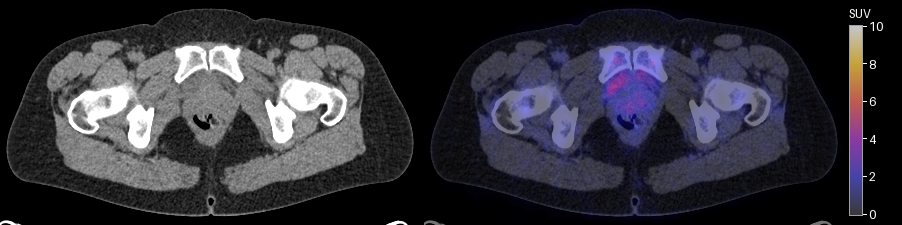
FDG PET/CT, axial slice; CT on the left, PET fused with CT on the right.
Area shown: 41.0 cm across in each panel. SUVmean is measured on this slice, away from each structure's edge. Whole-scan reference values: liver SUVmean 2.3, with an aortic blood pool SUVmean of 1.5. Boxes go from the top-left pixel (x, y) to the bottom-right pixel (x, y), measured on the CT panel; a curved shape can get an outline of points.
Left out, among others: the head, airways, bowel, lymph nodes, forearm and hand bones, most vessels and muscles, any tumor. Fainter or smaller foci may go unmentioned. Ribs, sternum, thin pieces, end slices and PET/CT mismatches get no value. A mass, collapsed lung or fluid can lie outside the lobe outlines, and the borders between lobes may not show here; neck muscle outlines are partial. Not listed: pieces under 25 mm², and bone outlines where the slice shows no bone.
The slice passes through the pelvis.
Structures:
- Urinary bladder: (192, 74) to (215, 84)
- Left femoral artery: (273, 48) to (280, 55)
- Right femoral artery: (129, 52) to (136, 58)
- Left gluteus maximus: (227, 118) to (360, 192); SUVmean 0.4
- Right gluteus maximus: (60, 132) to (194, 189); SUVmean 0.4
- Left iliopsoas: (284, 52) to (319, 78); SUVmean 0.6
- Right iliopsoas: (95, 59) to (125, 81); SUVmean 0.6
- Left pubic bone: (209, 45) to (242, 81); SUVmean 2.0
- Left acetabulum and ischium: (266, 99) to (294, 143); SUVmean 1.0
- Right pubic bone: (175, 45) to (206, 83); SUVmean 2.2
- Right ischium: (127, 107) to (152, 147); SUVmean 1.0
- Left femur: (280, 77) to (346, 124); SUVmean 0.8
- Right femur: (67, 83) to (135, 133); SUVmean 0.7
Increased uptake in or close to the urinary bladder lies at (186, 78) to (196, 90); peak SUV 4.5 in this picture.